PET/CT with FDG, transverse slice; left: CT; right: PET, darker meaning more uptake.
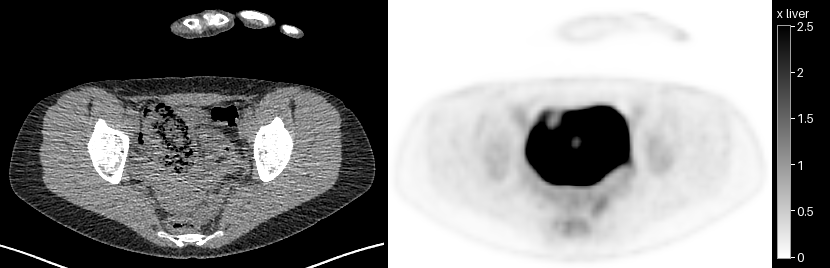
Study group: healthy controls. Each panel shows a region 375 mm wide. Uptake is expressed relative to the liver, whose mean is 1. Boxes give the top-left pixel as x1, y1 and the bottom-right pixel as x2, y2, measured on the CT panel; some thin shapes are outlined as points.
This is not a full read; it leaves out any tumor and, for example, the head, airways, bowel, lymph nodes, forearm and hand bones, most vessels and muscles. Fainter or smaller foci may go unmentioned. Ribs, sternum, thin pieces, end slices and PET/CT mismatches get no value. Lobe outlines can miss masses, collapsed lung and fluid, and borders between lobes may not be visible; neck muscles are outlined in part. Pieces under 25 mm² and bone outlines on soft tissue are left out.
Pelvis.
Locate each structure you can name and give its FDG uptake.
| Structure | Location | Uptake |
|---|---|---|
| left external iliac or femoral artery | x1=245 y1=107 x2=251 y2=117 | - |
| right external iliac or femoral artery | x1=126 y1=107 x2=134 y2=115 | - |
| left external iliac or femoral vein | x1=239 y1=116 x2=248 y2=137 | - |
| right external iliac or femoral vein | x1=132 y1=116 x2=139 y2=130 | - |
| left gluteus maximus | outline 336,153 338,170 325,189 268,218 241,237 229,235 232,222 252,204 274,191 304,181 | mean uptake 0.2 times the liver's |
| right gluteus maximus | outline 46,165 83,187 138,207 161,240 146,238 127,224 58,194 46,181 | mean uptake 0.2 times the liver's |
| left gluteus medius | x1=286 y1=104 x2=336 y2=184 | mean uptake 0.2 times the liver's |
| right gluteus medius | x1=42 y1=104 x2=77 y2=178 | mean uptake 0.2 times the liver's |
| left gluteus minimus | x1=286 y1=108 x2=308 y2=174 | mean uptake 0.3 times the liver's |
| right gluteus minimus | x1=68 y1=115 x2=94 y2=174 | mean uptake 0.3 times the liver's |
| left iliopsoas | x1=246 y1=92 x2=288 y2=137 | mean uptake 0.3 times the liver's |
| right iliopsoas | x1=94 y1=94 x2=131 y2=132 | mean uptake 0.3 times the liver's |
| left ilium and acetabulum | x1=254 y1=116 x2=291 y2=181 | mean uptake 0.5 times the liver's |
| right ilium and acetabulum | x1=88 y1=118 x2=128 y2=183 | mean uptake 0.6 times the liver's |
| sacrum | x1=159 y1=232 x2=222 y2=246 | - |
There is also increased uptake at x1=137 y1=106 x2=241 y2=185 (peak above 2.5 times the liver's mean, the top of the scale).